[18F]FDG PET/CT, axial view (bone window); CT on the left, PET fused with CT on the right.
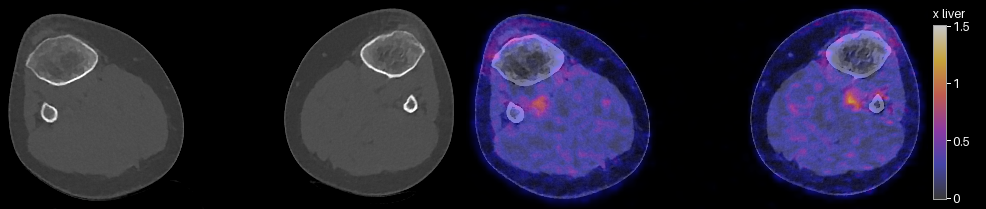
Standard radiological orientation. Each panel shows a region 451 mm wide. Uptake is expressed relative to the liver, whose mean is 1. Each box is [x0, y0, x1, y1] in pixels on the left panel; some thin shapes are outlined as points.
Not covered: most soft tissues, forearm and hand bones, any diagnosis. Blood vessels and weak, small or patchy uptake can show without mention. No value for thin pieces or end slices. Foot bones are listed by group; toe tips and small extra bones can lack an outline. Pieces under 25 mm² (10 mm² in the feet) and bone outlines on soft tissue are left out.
Level of the knees.
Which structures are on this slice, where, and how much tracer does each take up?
Left fibula: [404, 94, 418, 113]. Right fibula, [40, 102, 57, 122], mean uptake 0.3 times the liver's. Left tibia [359, 30, 424, 78]: mean uptake 0.1 times the liver's. Right tibia [26, 34, 97, 85]: mean uptake 0.1 times the liver's.